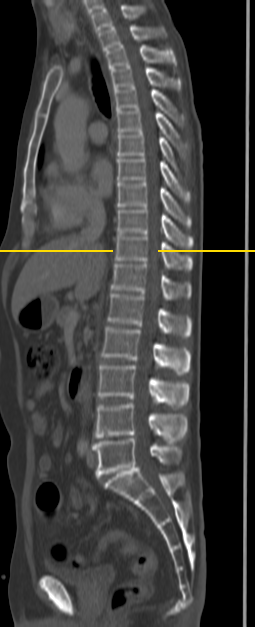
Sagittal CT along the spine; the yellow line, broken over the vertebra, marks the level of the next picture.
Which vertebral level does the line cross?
Level: T11.
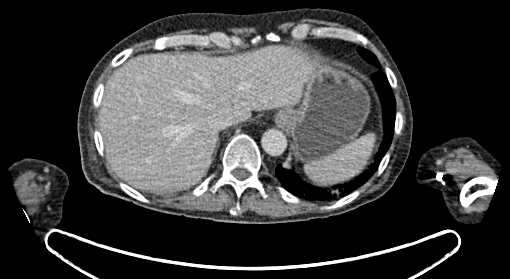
Axial CT, soft-tissue window.
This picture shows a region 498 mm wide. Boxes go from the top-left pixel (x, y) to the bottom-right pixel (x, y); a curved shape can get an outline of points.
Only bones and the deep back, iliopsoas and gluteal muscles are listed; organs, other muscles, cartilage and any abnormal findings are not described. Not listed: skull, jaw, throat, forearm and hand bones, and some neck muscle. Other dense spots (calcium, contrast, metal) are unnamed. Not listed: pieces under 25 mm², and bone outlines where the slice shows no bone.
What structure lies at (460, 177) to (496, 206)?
Left humerus.
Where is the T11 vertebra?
At (213, 135) to (264, 197).
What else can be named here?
Left ribs: (385, 68) to (395, 86) and (396, 113) to (401, 132) and (379, 155) to (389, 174) and (280, 188) to (298, 202) and (326, 192) to (358, 207)
Left deep back muscles: (243, 192) to (295, 214)
Right deep back muscles: (190, 188) to (233, 209)
Right ribs: (113, 48) to (132, 64) and (94, 84) to (102, 104) and (94, 131) to (102, 154) and (193, 179) to (208, 195) and (120, 182) to (145, 200)